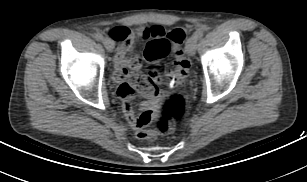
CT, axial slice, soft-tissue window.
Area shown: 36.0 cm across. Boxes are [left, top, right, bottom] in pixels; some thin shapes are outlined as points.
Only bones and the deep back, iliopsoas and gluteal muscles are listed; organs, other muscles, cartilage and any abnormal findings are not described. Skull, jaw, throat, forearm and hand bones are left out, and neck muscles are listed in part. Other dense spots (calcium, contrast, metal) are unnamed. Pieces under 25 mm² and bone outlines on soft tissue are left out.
The slice passes through the pelvis.
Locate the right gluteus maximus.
Outline 29,101 50,111 82,116 97,123 124,146 126,153 117,153 80,137 37,127 28,114.
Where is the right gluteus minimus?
Outline 45,51 51,54 55,71 72,91 74,99 61,95 47,80 42,68.
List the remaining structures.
Left gluteus minimus: outline 251,38 259,45 258,67 247,85 238,93 230,95 247,63 248,41
Right gluteus medius: [26, 58, 57, 108]
Sacrum: outline 181,142 182,147 171,152 165,160 162,160 161,155 156,155 150,156 146,162 140,153 128,148 128,145 131,145 136,149 157,147 172,149
Left iliopsoas muscle: [199, 20, 247, 50]
Right iliac bone and acetabulum: [61, 40, 103, 108]
Left iliac bone and acetabulum: [201, 32, 242, 102]
Left gluteus maximus: outline 271,96 275,96 278,101 277,113 271,120 237,128 199,149 190,146 199,132 227,110
Left gluteus medius: [236, 43, 279, 100]
Right iliopsoas muscle: [53, 30, 100, 53]